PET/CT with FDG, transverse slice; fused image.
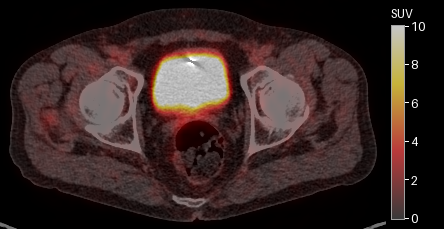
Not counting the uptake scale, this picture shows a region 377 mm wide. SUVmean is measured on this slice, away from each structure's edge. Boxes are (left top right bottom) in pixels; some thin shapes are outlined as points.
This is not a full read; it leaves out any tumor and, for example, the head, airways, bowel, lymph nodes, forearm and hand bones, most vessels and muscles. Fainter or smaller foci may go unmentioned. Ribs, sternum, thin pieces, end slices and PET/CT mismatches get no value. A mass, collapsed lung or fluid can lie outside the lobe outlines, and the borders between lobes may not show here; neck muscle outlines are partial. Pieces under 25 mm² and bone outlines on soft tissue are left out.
The slice passes through the pelvis.
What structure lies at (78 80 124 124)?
Right femur, mean SUV 0.3.
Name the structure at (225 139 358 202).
Left gluteus maximus, mean SUV 0.6.
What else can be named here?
Left iliopsoas muscle: (270 45 315 72); mean SUV 0.8
Coccyx or lowest sacrum: (179 199 206 207)
Left external iliac or femoral vein: (248 49 263 65)
Right gluteus maximus: (31 146 164 204); mean SUV 0.6
Right gluteus minimus: (50 93 78 136)
Left femur: (259 79 307 123); mean SUV 0.5
Left gluteus medius: (317 97 350 147)
Bladder: (153 49 229 114); peak above the display maximum of SUV 10
Right iliopsoas muscle: (67 48 107 72); mean SUV 0.9
Left iliac bone and acetabulum: (240 66 307 156); mean SUV 0.7
Left external iliac or femoral artery: (260 45 272 55)
Right external iliac or femoral vein: (117 49 132 64)
Right iliac bone and acetabulum: (90 66 143 152); mean SUV 0.7
Right external iliac or femoral artery: (107 46 118 55)
Left gluteus minimus: outline 327,79 333,85 332,102 323,121 308,133 308,125 321,104 324,82; mean SUV 0.7
Right gluteus medius: (22 91 59 147); mean SUV 0.9